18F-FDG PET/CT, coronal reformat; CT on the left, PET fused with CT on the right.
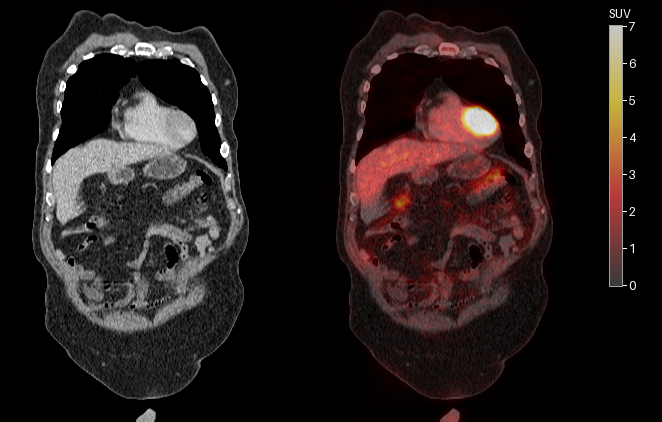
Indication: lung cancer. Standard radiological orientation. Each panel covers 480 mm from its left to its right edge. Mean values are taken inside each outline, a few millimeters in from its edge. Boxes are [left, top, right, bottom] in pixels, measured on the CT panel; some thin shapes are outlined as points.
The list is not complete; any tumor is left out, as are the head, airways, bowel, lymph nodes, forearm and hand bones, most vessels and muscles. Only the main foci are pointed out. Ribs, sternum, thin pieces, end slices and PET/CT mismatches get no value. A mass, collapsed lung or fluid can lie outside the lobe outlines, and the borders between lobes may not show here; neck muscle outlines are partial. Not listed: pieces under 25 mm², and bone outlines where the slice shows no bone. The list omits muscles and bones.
The plane lies in the front part of the trunk.
The liver is at outline 96,139 106,139 115,143 127,144 156,144 167,148 170,153 138,160 127,164 123,168 113,168 109,172 96,172 87,175 81,180 79,187 76,189 75,198 77,203 81,203 81,211 78,215 68,218 62,224 56,215 56,199 52,185 54,163 71,148 83,148 86,144, SUVmean 2.0. Right lower lobe at [51, 156, 58, 164]. The right middle lobe is at [53, 92, 116, 155], SUVmean 0.3. The left upper lobe is at outline 147,60 159,60 160,62 177,60 182,66 187,66 196,71 200,82 210,96 214,114 214,127 219,137 219,155 225,163 226,170 218,166 202,151 198,126 194,118 176,104 155,95 143,85 139,78 137,66 140,62 146,62, SUVmean 0.2. The right upper lobe is at [65, 54, 135, 93], SUVmean 0.3. The stomach is at [143, 154, 186, 179] and [107, 167, 133, 185], SUVmean 1.1. Myocardium, [164, 109, 197, 145], above SUV 7, the top of the scale. The right atrium is at [112, 122, 119, 127]. The left ventricle is at [176, 118, 192, 138]. Right ventricle, [124, 92, 180, 147], SUVmean 1.9.
Further areas of uptake in the abdomen or pelvis: [93, 203, 96, 205]; peak SUV 4.6 in this picture.